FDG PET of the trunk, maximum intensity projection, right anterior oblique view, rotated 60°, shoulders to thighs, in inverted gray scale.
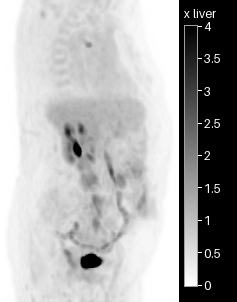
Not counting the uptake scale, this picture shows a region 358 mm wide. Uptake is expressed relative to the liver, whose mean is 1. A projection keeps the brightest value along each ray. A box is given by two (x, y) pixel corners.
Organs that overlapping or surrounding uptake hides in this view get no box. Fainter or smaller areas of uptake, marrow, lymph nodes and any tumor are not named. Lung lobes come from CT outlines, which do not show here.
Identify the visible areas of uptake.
Organs that stand out:
Left thyroid lobe: (99, 0)-(109, 15); projected value about 0.7 x the liver's mean
Liver: (44, 94)-(147, 165); projected value about 1.1 x the liver's mean
Right kidney: (56, 119)-(83, 172); peak over 4 x liver, where the scale ends
Left kidney: (69, 120)-(102, 170); peak uptake 3.2 times the liver's mean
Urinary bladder: (77, 249)-(108, 270); peak over 4 x liver, where the scale ends
There is a focus of increased uptake in the right lung field, in or next to the right upper lobe (peak uptake 1.8 times the liver's mean), at (84, 41)-(92, 47).
Further increased uptake at (107, 164)-(116, 182) (peak uptake 2.9 times the liver's mean) lies outside the named organs, though on this projection it may overlap them.